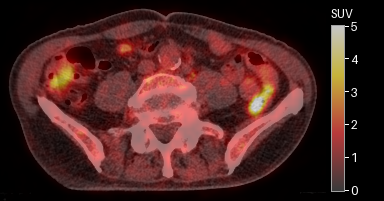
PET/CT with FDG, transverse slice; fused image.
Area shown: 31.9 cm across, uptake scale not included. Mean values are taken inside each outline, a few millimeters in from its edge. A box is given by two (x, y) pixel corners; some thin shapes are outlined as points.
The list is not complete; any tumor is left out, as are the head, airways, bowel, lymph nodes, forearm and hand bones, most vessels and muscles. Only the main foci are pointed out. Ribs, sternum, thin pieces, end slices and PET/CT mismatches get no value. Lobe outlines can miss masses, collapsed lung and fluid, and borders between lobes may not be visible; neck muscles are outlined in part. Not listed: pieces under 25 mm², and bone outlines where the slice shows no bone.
Level of the iliac crests.
| Structure | Location | Uptake |
|---|---|---|
| aorta | (158, 46)-(180, 67) | SUVmean 1.4 |
| inferior vena cava | (139, 60)-(154, 71) | - |
| left deep back muscles | (175, 148)-(220, 180) | SUVmean 0.9 |
| right deep back muscles | (108, 144)-(160, 180) | SUVmean 0.9 |
| left gluteus medius | (255, 132)-(268, 145) | - |
| left psoas | (196, 71)-(234, 107) | SUVmean 0.8 |
| right psoas | (95, 72)-(134, 110) | SUVmean 0.8 |
| left ilium | outline (296, 88) (303, 91) (300, 110) (285, 114) (264, 128) (249, 143) (238, 164) (228, 174) (225, 151) (233, 135) (274, 111) | SUVmean 1.4 |
| right ilium | outline (38, 95) (52, 101) (68, 118) (100, 141) (103, 151) (100, 171) (82, 144) (42, 110) | SUVmean 1.4 |
| vertebrae (parts of two levels) | (128, 74)-(195, 107) and outline (178, 104) (195, 111) (198, 120) (220, 128) (221, 137) (202, 133) (189, 150) (173, 148) (169, 154) (172, 174) (165, 176) (161, 151) (157, 147) (147, 150) (149, 137) (141, 138) (144, 150) (136, 151) (129, 131) (115, 136) (110, 129) (131, 128) (141, 120) (136, 114) (174, 108) | SUVmean 1.4 |
Further areas of uptake in the abdomen or pelvis: (250, 96)-(264, 112); peak above SUV 5, the top of the scale.